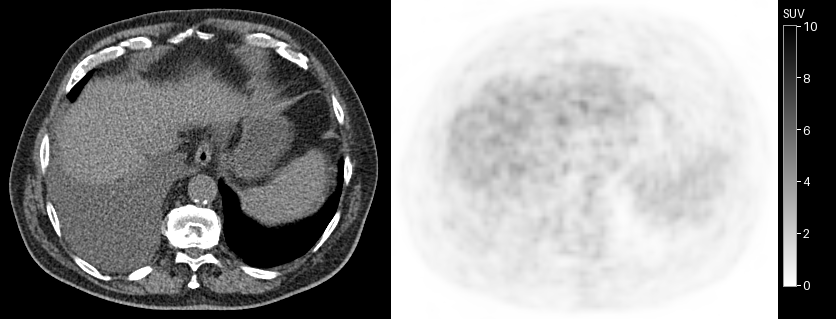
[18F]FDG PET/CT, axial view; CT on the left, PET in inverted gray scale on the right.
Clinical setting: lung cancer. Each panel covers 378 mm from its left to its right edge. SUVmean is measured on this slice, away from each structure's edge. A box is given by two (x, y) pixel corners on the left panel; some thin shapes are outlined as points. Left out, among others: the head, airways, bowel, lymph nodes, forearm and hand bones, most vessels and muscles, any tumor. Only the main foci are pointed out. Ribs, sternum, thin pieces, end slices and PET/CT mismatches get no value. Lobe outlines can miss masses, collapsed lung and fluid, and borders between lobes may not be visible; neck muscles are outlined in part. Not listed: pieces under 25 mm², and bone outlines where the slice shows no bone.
Lower chest and upper abdomen.
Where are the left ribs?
At (333, 98)-(343, 123) and (344, 158)-(351, 183) and (313, 213)-(338, 251) and (242, 267)-(274, 277).
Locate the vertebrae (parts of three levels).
Outline (186, 206) (193, 206) (202, 211) (207, 209) (213, 212) (215, 219) (211, 216) (205, 216) (199, 211) (196, 213) (180, 213) (173, 218) (172, 225) (169, 227) (171, 212) (174, 209) (185, 208) and (168, 225)-(218, 248) and (176, 255)-(221, 270) and (188, 275)-(198, 287).
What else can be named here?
Left deep back muscles: (201, 267)-(255, 293); SUVmean 0.7
Right middle lobe: (68, 72)-(90, 98)
Aorta: (188, 175)-(217, 203); SUVmean 1.7
Spleen: (244, 150)-(326, 223); SUVmean 1.8
Left lower lobe: (219, 181)-(341, 266); SUVmean 0.5
Inferior vena cava: (149, 129)-(180, 154); SUVmean 2.2
Stomach: (227, 100)-(289, 179); SUVmean 1.0
Right deep back muscles: (141, 267)-(187, 291); SUVmean 0.8
Right ribs: (67, 60)-(86, 91) and (41, 137)-(47, 172) and (47, 204)-(60, 236) and (76, 258)-(110, 279) and (130, 267)-(150, 279)
Liver: (56, 72)-(244, 203); SUVmean 2.4